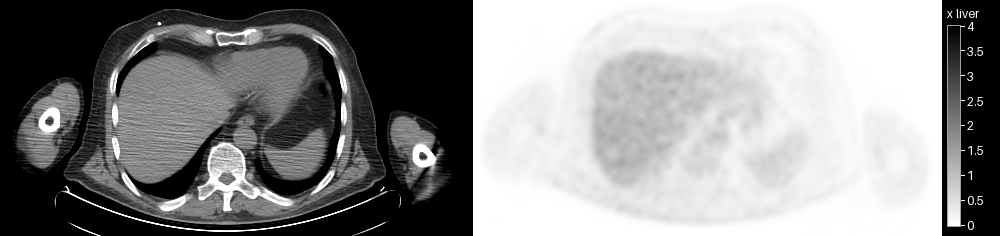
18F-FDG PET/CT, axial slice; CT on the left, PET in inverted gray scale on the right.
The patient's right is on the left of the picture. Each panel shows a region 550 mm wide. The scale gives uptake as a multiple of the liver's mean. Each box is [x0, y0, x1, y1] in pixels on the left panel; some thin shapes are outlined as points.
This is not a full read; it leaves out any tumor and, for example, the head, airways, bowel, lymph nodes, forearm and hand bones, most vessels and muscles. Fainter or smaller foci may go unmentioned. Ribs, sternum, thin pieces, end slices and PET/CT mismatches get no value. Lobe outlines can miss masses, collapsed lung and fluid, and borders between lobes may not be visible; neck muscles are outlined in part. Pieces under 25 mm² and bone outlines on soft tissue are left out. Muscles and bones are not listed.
Lower chest and upper abdomen.
Structures:
- Liver: [118, 56, 234, 182]; here 1.0 times the whole liver's mean
- Lower lobe of the left lung: outline 337,101 339,101 339,134 336,139 335,155 325,174 317,183 298,193 281,194 273,191 260,176 254,161 258,160 262,169 269,176 278,180 300,181 316,175 327,160 331,140 336,132 337,117 339,116 337,115
- Lower lobe of the right lung: outline 218,129 203,149 192,182 179,196 155,196 144,192 135,184 134,181 145,185 161,183 183,170 and [117, 76, 122, 88]; about 0.5 x liver
- Middle lobe of the right lung: outline 152,43 154,43 152,50 130,66 124,75 120,77 127,62 137,55 141,49
- Upper lobe of the left lung: outline 319,47 329,53 338,74 339,100 324,70 324,58
- Spleen: [264, 129, 325, 179]; about 0.6 x liver
- Heart muscle: [262, 50, 308, 112]
- Left ventricle: [289, 59, 299, 74]
- Right ventricle: [222, 47, 286, 89]; about 0.6 x liver
- Aorta: [234, 126, 256, 148]; about 0.8 x liver
- IVC: [208, 111, 229, 129]